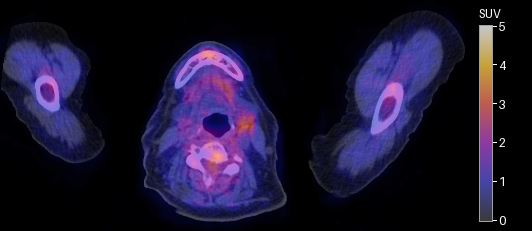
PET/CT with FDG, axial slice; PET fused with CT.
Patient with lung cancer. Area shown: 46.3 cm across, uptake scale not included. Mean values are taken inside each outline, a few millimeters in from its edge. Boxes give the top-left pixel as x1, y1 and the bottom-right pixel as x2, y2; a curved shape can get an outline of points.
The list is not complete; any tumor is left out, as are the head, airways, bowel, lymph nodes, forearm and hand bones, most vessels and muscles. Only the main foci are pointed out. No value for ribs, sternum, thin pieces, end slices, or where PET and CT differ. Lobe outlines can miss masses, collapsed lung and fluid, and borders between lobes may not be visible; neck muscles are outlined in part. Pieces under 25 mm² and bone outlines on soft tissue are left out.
Level of the middle cervical spine.
Outlined structures:
- Left humerus: x1=372 y1=81 x2=403 y2=133; SUVmean about 1.6
- Right humerus: x1=35 y1=74 x2=58 y2=111; SUVmean about 1.7
- Cervical vertebrae (parts of two levels): x1=186 y1=143 x2=227 y2=186 and x1=234 y1=155 x2=240 y2=162 and x1=226 y1=164 x2=236 y2=169 and x1=224 y1=166 x2=237 y2=173; SUVmean about 2.4
Focal uptake at the level of the middle of the neck, left of the midline, in front of the spine, at x1=238 y1=121 x2=251 y2=130: peak SUV 3.3 in this picture. A focus of increased uptake lies at the level of the middle of the neck, over 4 cm in front of the spine, near the midline, at x1=202 y1=51 x2=214 y2=57; peak SUV 3.0 in this picture.